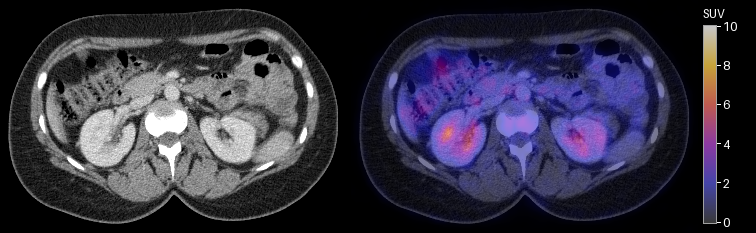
18F-FDG PET/CT, axial slice; CT on the left, PET fused with CT on the right.
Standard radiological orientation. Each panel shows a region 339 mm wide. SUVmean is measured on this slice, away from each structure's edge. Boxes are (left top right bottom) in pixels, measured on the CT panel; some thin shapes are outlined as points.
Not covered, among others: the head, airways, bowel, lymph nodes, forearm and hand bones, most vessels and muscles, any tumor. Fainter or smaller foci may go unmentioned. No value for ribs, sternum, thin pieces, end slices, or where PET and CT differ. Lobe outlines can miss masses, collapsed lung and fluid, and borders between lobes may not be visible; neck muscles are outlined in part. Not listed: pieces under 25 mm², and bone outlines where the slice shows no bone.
Abdominal level.
Left kidney (200 115 255 162): mean SUV 3.0. The right kidney is at (79 109 135 166), mean SUV 3.4. Liver at (47 92 66 140). Pancreas (130 72 164 92) and (247 113 266 129): mean SUV 2.3. Spleen: (256 132 292 162). The aorta is at (164 84 179 100). The IVC is at (131 92 153 108). The left paraspinal muscles are at (177 150 235 194), mean SUV 0.7. The right paraspinal muscles are at (110 157 167 199), mean SUV 0.8. The left psoas muscle is at (188 118 199 140). The right psoas muscle is at (137 124 147 146). Vertebra at (145 113 186 136) and (159 144 179 176). The right ribs are at (39 72 46 86) and (39 115 44 129) and (68 157 82 168). Left ribs at (293 57 301 65) and (307 83 312 94) and (301 127 306 142) and (257 161 273 169).
Increased uptake in or close to the left kidney lies at (223 134 234 151); SUV up to 4.6 here. On PET there is increased uptake at (89 125 103 142) and (110 124 124 151), in or next to the right kidney (highest among them: SUV up to 6.4 here).